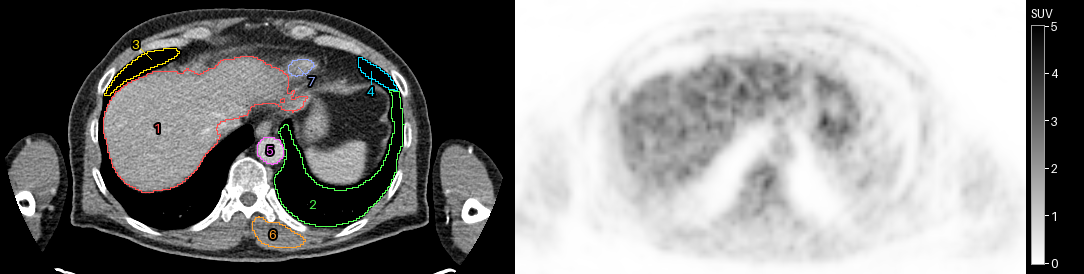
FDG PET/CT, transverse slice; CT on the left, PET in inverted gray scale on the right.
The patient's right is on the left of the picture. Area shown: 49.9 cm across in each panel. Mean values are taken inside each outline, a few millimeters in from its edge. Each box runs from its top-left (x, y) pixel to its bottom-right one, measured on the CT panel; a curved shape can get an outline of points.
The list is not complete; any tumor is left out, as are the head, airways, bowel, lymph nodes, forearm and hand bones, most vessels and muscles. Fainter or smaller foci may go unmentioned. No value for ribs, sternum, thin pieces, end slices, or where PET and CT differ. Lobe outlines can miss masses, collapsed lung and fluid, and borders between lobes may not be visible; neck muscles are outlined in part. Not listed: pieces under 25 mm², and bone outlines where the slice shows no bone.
Lower chest and upper abdomen.
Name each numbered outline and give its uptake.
1: liver, SUVmean about 2.1
2: left lower lobe, SUVmean about 0.3
3: right middle lobe
4: left upper lobe
5: aorta, SUVmean about 1.1
6: left deep back muscles, SUVmean about 0.7
7: right ventricle
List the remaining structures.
Right lower lobe: outline (246, 125) (251, 127) (253, 141) (228, 165) (227, 176) (213, 209) (188, 226) (161, 229) (141, 223) (126, 212) (101, 176) (100, 130) (108, 166) (117, 181) (140, 196) (162, 196) (185, 187) (197, 175) (209, 154) and (104, 96) to (110, 104); SUVmean about 0.3
Spleen: (304, 140) to (367, 184); SUVmean about 0.9
Stomach: (301, 99) to (330, 143); SUVmean about 2.7
Inferior vena cava: (217, 119) to (240, 133)
Right deep back muscles: (195, 214) to (243, 246); SUVmean about 0.7
Left humerus: (462, 198) to (489, 224); SUVmean about 0.3
Right humerus: (16, 191) to (34, 216); SUVmean about 0.4
Vertebra: (221, 157) to (274, 221); SUVmean about 1.9
Right ribs: (98, 68) to (114, 90) and (91, 119) to (97, 139) and (92, 168) to (103, 192) and outline (224, 190) (228, 199) (218, 215) (207, 226) (192, 230) (194, 225) (199, 224) (214, 210) and (126, 217) to (157, 233)
Left ribs: (392, 71) to (407, 93) and (405, 122) to (410, 146) and (389, 170) to (402, 196) and outline (271, 189) (282, 209) (307, 229) (295, 229) (279, 217) (267, 198) and (337, 219) to (367, 235)